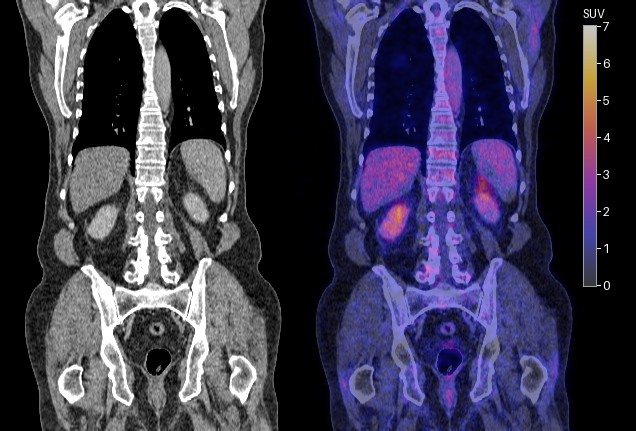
PET/CT with FDG, coronal slice; CT on the left, PET fused with CT on the right.
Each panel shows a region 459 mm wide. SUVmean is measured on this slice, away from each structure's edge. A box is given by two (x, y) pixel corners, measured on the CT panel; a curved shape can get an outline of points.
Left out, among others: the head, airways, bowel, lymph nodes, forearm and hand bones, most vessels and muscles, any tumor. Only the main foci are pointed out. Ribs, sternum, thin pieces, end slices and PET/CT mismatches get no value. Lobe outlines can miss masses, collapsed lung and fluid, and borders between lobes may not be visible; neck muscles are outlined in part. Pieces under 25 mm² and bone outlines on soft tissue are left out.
The plane lies in the back part of the trunk.
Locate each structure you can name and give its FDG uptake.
| Structure | Location | Uptake |
|---|---|---|
| left kidney | (183, 193)-(208, 220) | SUVmean about 2.5, similar to the liver |
| right kidney | (88, 204)-(116, 237) | SUVmean about 3.5, above the liver |
| liver | (69, 146)-(128, 213) | SUVmean about 2.5 |
| left lower lobe | (168, 66)-(224, 151) | SUVmean about 0.7, well below the liver |
| right lower lobe | (72, 66)-(141, 173) | SUVmean about 0.7, well below the liver |
| left upper lobe | (160, 7)-(210, 76) | SUVmean about 0.5, well below the liver |
| right upper lobe | (83, 9)-(140, 95) | SUVmean about 0.6, well below the liver |
| spleen | (180, 141)-(226, 201) | SUVmean about 2.0, below the liver |
| aorta | (154, 49)-(170, 110) | SUVmean about 2.0, below the liver |
| left gluteus maximus | (227, 410)-(238, 423) and (256, 335)-(262, 357) | - |
| right gluteus maximus | (49, 341)-(54, 351) | - |
| left gluteus medius | (207, 264)-(260, 353) | SUVmean about 0.8 |
| right gluteus medius | (51, 272)-(90, 366) | SUVmean about 0.8 |
| left gluteus minimus | (211, 335)-(217, 342) | - |
| right gluteus minimus | (93, 319)-(99, 333) | - |
| right psoas | (127, 199)-(133, 215) | - |
| left ilium and ischium | (179, 257)-(210, 402) | SUVmean about 1.3 |
| right ilium and ischium | outline (85, 264) (92, 264) (96, 273) (102, 277) (111, 289) (115, 314) (118, 319) (118, 323) (113, 326) (111, 334) (125, 365) (125, 383) (128, 391) (133, 395) (128, 406) (115, 398) (112, 393) (112, 379) (108, 378) (107, 365) (101, 355) (103, 342) (101, 313) (93, 295) (91, 279) (81, 269) | SUVmean about 1.1 |
| sacrum | (113, 283)-(190, 321) | SUVmean about 1.4 |
| left clavicle | (197, 0)-(203, 1) | - |
| right clavicle | (79, 0)-(87, 3) | - |
| left femur | (229, 356)-(255, 402) | SUVmean about 0.5 |
| right femur | (58, 365)-(82, 402) | SUVmean about 0.5 |
| right humerus | (46, 0)-(59, 8) | - |
| left scapula | outline (204, 0) (208, 6) (211, 6) (214, 0) (219, 0) (223, 9) (226, 40) (235, 58) (237, 95) (234, 108) (230, 106) (233, 81) (224, 34) (216, 20) (201, 12) (200, 2) | SUVmean about 1.0 |
| right scapula | outline (70, 0) (78, 9) (81, 9) (85, 4) (86, 16) (74, 21) (68, 34) (61, 86) (64, 104) (70, 112) (66, 117) (59, 108) (54, 87) (57, 37) (58, 34) (60, 36) (63, 33) (62, 28) (54, 17) (58, 7) | SUVmean about 1.0 |
| vertebrae (parts of 17 levels) | (133, 0)-(155, 6) and (133, 4)-(162, 23) and (138, 24)-(155, 40) and (138, 39)-(155, 53) and (141, 54)-(153, 66) and (143, 67)-(153, 80) and (143, 82)-(155, 95) and (140, 96)-(159, 110) and (138, 112)-(163, 126) and (136, 129)-(165, 143) and (136, 146)-(165, 162) and (135, 165)-(164, 185) and (136, 187)-(146, 200) and (152, 187)-(161, 200) and (156, 210)-(163, 220) and (136, 212)-(143, 222) and (128, 227)-(147, 252) and (154, 227)-(171, 244) and (157, 245)-(170, 263) and (129, 247)-(148, 267) and (124, 264)-(147, 282) and (161, 264)-(178, 282) | SUVmean about 2.1 |
| right ribs | (122, 6)-(129, 12) and (87, 24)-(95, 35) and (80, 49)-(85, 59) and (77, 67)-(82, 76) and (77, 82)-(82, 89) and (76, 94)-(82, 100) and (76, 109)-(80, 117) and (73, 127)-(78, 138) and (68, 154)-(71, 164) and (60, 189)-(64, 198) and (68, 223)-(73, 229) | - |
| left ribs | outline (168, 2) (182, 2) (183, 4) (187, 4) (193, 9) (196, 16) (189, 10) (180, 8) (179, 6) (171, 6) (170, 8) (163, 10) (163, 6) and (155, 21)-(157, 27) and (203, 36)-(210, 46) and (209, 54)-(214, 61) and (213, 71)-(218, 78) and (214, 86)-(220, 93) and (218, 101)-(222, 111) and (221, 124)-(224, 134) and (225, 150)-(229, 160) and (230, 182)-(233, 190) and (220, 214)-(226, 220) | - |
Increased uptake in or close to the right kidney lies at (104, 208)-(109, 222); peak SUV 4.7 in this picture.